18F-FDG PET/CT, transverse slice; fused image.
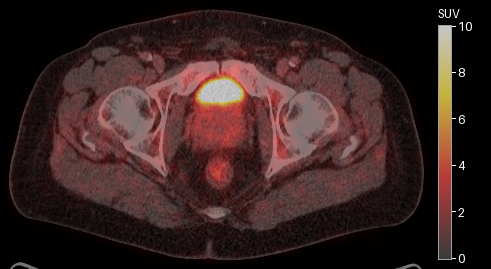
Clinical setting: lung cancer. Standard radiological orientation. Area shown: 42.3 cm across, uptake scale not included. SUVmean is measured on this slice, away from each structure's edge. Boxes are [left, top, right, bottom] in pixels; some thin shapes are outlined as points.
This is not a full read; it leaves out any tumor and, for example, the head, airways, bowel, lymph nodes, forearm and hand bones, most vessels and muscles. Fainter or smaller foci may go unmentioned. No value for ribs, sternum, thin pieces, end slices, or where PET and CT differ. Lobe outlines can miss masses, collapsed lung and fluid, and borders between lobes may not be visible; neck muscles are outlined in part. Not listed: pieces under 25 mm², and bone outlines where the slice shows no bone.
Pelvis.
| Structure | Location | Uptake |
|---|---|---|
| urinary bladder | [194, 75, 247, 109] | peak above SUV 10, the top of the scale |
| left femoral artery | [289, 56, 299, 65] | - |
| right femoral artery | [141, 53, 151, 61] | - |
| left femoral vein | [275, 59, 288, 75] | - |
| right femoral vein | [152, 56, 165, 72] | - |
| left gluteus maximus | [249, 156, 382, 229] | SUVmean 0.9 |
| right gluteus maximus | [55, 153, 185, 227] | SUVmean 0.9 |
| left gluteus medius | [348, 156, 357, 161] | - |
| right gluteus medius | [57, 109, 88, 152] | SUVmean 1.4 |
| right gluteus minimus | [84, 131, 94, 141] | - |
| left iliopsoas | [297, 60, 339, 87] | SUVmean 0.9 |
| right iliopsoas | [104, 57, 143, 79] | SUVmean 0.9 |
| left hip bone | outline 226,60 253,63 267,79 293,89 293,99 280,106 279,124 283,131 286,128 314,146 308,155 287,162 266,176 272,158 269,108 259,96 251,95 239,82 223,73 221,68 | SUVmean 1.8 |
| right hip bone | outline 194,62 214,62 216,72 204,78 193,92 178,95 168,106 162,139 163,175 146,159 127,150 124,142 145,131 152,122 150,128 153,129 160,118 157,102 144,93 147,86 171,79 | SUVmean 1.7 |
| coccyx or lowest sacrum | [204, 208, 225, 218] | - |
| left femur | [283, 91, 340, 144] and [341, 136, 357, 157] | SUVmean 0.8 |
| right femur | [97, 86, 155, 140] and [84, 132, 94, 150] | SUVmean 0.8 |